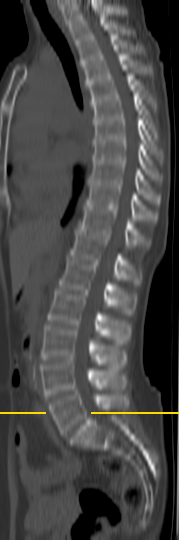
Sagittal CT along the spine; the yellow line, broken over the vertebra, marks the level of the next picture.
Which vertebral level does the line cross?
The line crosses the L5 vertebral body.
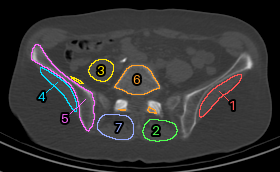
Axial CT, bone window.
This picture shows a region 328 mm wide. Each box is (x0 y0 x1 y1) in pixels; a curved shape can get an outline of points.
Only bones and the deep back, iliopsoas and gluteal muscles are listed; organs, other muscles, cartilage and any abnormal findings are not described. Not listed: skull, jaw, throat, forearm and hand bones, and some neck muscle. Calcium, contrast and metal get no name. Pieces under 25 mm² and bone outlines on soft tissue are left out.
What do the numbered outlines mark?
1: left gluteus medius
2: left deep back muscles
3: right psoas and iliacus
4: right gluteus medius
5: right ilium
6: L5 vertebra
7: right deep back muscles
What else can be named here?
Left ilium: outline 245,52 250,56 252,66 220,82 202,97 195,114 195,123 190,133 183,137 181,116 184,112 185,96 223,75
Sacrum: (166 96 179 109) and (116 100 126 108) and (94 94 107 106) and (149 102 160 110)
Left psoas: (165 60 190 82)
Left iliacus: (191 83 205 89)